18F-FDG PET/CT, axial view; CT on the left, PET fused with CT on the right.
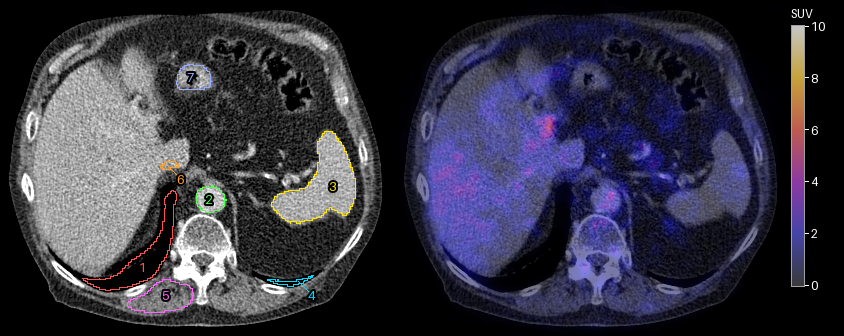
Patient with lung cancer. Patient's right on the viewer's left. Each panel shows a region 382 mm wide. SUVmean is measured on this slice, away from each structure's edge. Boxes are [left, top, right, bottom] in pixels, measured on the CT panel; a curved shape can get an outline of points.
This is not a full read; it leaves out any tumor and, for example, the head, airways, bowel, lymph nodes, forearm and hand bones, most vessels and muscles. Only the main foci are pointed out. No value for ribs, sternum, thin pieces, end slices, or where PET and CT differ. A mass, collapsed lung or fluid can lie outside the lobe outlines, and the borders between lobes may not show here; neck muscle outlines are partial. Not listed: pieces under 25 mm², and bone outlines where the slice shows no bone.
Lower chest and upper abdomen.
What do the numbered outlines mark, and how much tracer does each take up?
1: right lower lobe, SUVmean about 0.1
2: aorta, SUVmean about 2.3
3: spleen
4: left lower lobe
5: right deep back muscles, SUVmean about 0.7
6: inferior vena cava
7: stomach, SUVmean about 0.7
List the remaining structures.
Left adrenal gland: [248, 191, 261, 206]
Liver: [33, 48, 189, 272]; SUVmean about 1.6 away from the focus
Portal and splenic vein: [287, 173, 298, 183]
Left deep back muscles: [210, 278, 275, 310]; SUVmean about 0.9
Vertebrae (parts of two levels): [174, 214, 230, 281] and outline 188,270 196,271 200,276 206,276 211,270 218,271 219,277 211,278 204,288 206,303 197,303 199,285 192,277 177,278 177,275 183,275 184,271; SUVmean about 1.6
Right ribs: [27, 111, 36, 138] and [22, 173, 32, 200] and [51, 259, 82, 286] and [125, 285, 144, 295]
Left ribs: [359, 139, 366, 160] and [336, 227, 363, 260] and [228, 253, 235, 265] and [262, 285, 286, 294]
There is a focus of increased uptake in the liver (peak SUV 6.0 in this picture), at [149, 118, 157, 135].